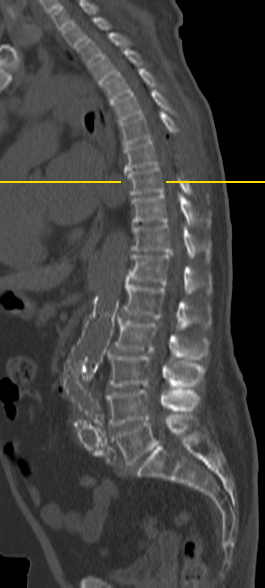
Sagittal CT along the spine; the yellow line, broken over the vertebra, marks the level of the next picture.
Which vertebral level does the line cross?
The line runs through the body of T9.
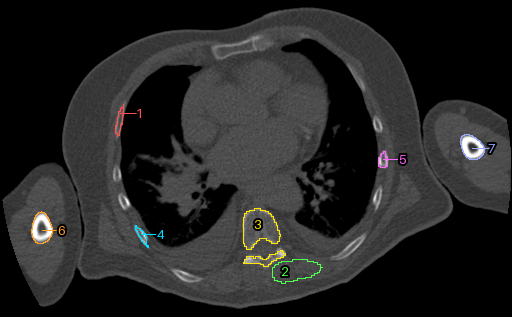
Transverse CT slice, bone window.
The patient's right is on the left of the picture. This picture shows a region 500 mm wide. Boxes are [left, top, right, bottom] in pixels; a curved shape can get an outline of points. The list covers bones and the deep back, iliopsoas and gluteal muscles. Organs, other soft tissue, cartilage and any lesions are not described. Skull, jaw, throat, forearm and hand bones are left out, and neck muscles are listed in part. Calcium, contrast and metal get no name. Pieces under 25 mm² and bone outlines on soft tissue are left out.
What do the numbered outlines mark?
1: right 5th rib
2: left deep back muscles
3: T9 vertebra
4: right 8th rib
5: left 7th rib
6: right humerus
7: left humerus
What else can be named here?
Left 5th rib: [348, 65, 364, 90]
Left 6th rib: [374, 116, 382, 132]
Left 8th rib: [372, 187, 380, 212]
Left 9th rib: [331, 234, 365, 260]
Right 6th rib: [114, 167, 120, 181]
Right 7th rib: [118, 194, 130, 210]
Right 9th rib: [172, 270, 202, 281]
Sternum: [213, 37, 256, 58]
Right deep back muscles: [214, 265, 263, 287]